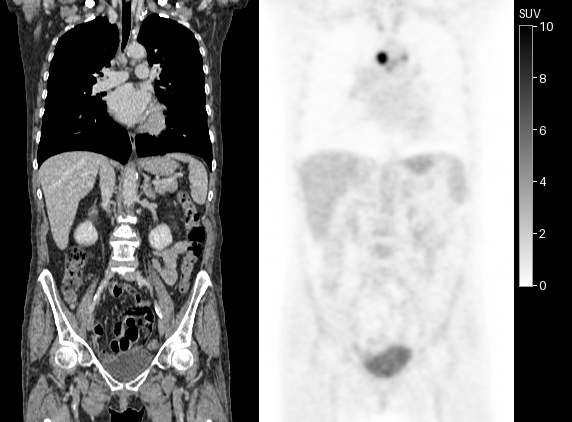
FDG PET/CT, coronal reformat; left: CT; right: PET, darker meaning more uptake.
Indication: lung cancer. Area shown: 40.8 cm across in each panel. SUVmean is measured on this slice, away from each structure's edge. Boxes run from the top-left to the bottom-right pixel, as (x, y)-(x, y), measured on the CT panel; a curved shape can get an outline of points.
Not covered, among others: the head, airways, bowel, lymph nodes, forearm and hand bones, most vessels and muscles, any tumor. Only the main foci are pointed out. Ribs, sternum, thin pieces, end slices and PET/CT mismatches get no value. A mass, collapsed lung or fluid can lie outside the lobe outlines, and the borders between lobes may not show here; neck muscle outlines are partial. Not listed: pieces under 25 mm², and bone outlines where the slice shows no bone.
The plane lies in the middle of the trunk.
Left adrenal gland: (142, 176)-(154, 198). Urinary bladder, (102, 349)-(151, 378), peak SUV 5.8 in this picture. Left kidney, (149, 223)-(172, 248), SUVmean 1.8. Right kidney at (73, 219)-(97, 245). Liver, (39, 150)-(103, 248) and (112, 161)-(115, 164), SUVmean 2.0. Left lower lobe, (135, 96)-(211, 168), SUVmean 0.3. Right lower lobe (37, 92)-(130, 164): SUVmean 0.2. Right middle lobe, (46, 83)-(101, 106), SUVmean 0.3. Left upper lobe (137, 15)-(204, 112): SUVmean 0.3. The right upper lobe is at (46, 17)-(117, 85), SUVmean 0.2. The pancreas is at (155, 180)-(176, 192), SUVmean 1.3. Spleen, (166, 152)-(207, 203), SUVmean 1.9. Stomach (141, 156)-(176, 175): SUVmean 2.7. Left thyroid lobe: (131, 0)-(136, 12). Right thyroid lobe at (118, 0)-(120, 3). Myocardium (142, 105)-(165, 132): SUVmean 1.3. Left atrium (108, 84)-(149, 123): SUVmean 1.3. Aorta (122, 163)-(136, 205) and (127, 45)-(145, 57): SUVmean 1.6. Left iliac artery at (137, 272)-(149, 288) and (154, 300)-(160, 316). The right iliac artery is at outline (102, 279) (107, 279) (107, 282) (102, 287) (94, 307) (90, 312) (88, 312) (89, 306) (93, 301) (93, 298) (98, 290) (98, 285) (102, 282). The left iliac vein is at (124, 270)-(136, 280). Left external iliac vein at (158, 319)-(163, 335). Right iliac vein: (86, 313)-(93, 329). Right common iliac vein at (104, 266)-(113, 278). Inferior vena cava (100, 158)-(115, 211): SUVmean 1.5. The portal and splenic vein is at (153, 176)-(175, 183). Pulmonary artery, (98, 71)-(127, 89) and (135, 64)-(148, 78), SUVmean 1.4. Left gluteus medius, (203, 287)-(217, 344), SUVmean 0.8. The right gluteus medius is at (29, 287)-(44, 350), SUVmean 0.7. Left gluteus minimus, (194, 304)-(208, 350), SUVmean 0.7. The right gluteus minimus is at (43, 298)-(53, 346), SUVmean 0.7. The left iliopsoas is at outline (151, 270) (168, 294) (174, 313) (182, 307) (192, 289) (188, 307) (179, 323) (176, 324) (174, 331) (167, 337) (164, 333) (163, 317) (161, 316) (155, 287) (150, 275) and (185, 362)-(197, 380), SUVmean 0.8. Right iliopsoas outline (92, 283) (94, 286) (85, 313) (83, 335) (79, 337) (65, 318) (57, 296) (71, 313) (76, 313) (84, 294) and (55, 369)-(64, 382): SUVmean 0.8. The left ilium and acetabulum are at outline (200, 270) (206, 272) (210, 284) (201, 294) (194, 311) (189, 344) (178, 348) (173, 353) (168, 367) (158, 367) (156, 363) (153, 363) (153, 360) (166, 339) (176, 331) (190, 307) (195, 281), SUVmean 1.2. Left pubic bone, (125, 369)-(147, 391), SUVmean 1.3. The right ilium, acetabulum and superior pubic ramus are at outline (44, 268) (49, 270) (55, 297) (63, 316) (78, 337) (82, 338) (88, 345) (100, 367) (114, 381) (122, 384) (121, 389) (111, 389) (96, 365) (93, 363) (91, 365) (81, 365) (78, 363) (75, 353) (68, 348) (62, 348) (50, 300) (38, 278), SUVmean 1.1. Left clavicle: (158, 0)-(165, 5). The right clavicle is at (86, 0)-(93, 7). The left femur is at (172, 349)-(192, 370) and (205, 418)-(211, 421), SUVmean 0.5. Right femur, (55, 345)-(76, 368) and (43, 418)-(50, 421), SUVmean 0.6. Vertebrae (parts of three levels) (118, 218)-(135, 222) and (113, 225)-(134, 235) and (109, 242)-(138, 260) and (111, 266)-(133, 275): SUVmean 2.1. The right ribs are at (84, 15)-(94, 22) and (65, 26)-(72, 31) and (53, 38)-(57, 44) and (48, 53)-(52, 61) and (44, 71)-(48, 80) and (42, 90)-(45, 98) and (39, 109)-(43, 117) and (37, 131)-(39, 142) and (32, 159)-(36, 168) and (37, 189)-(40, 198). Left ribs: (160, 13)-(167, 18) and (177, 21)-(188, 27) and (194, 34)-(199, 38) and (199, 47)-(204, 55) and (203, 66)-(207, 74) and (204, 84)-(208, 95) and (206, 105)-(209, 115) and (209, 131)-(212, 142) and (212, 159)-(214, 170) and (209, 191)-(211, 200).
There is a focus of increased uptake in the chest, near the midline, next to the aorta and the pulmonary artery (peak above SUV 10, the top of the scale), at (116, 51)-(137, 70). Focal uptake in the chest, left of the midline, next to the left upper lobe and the aorta, at (143, 56)-(148, 61): peak SUV 4.0 in this picture.